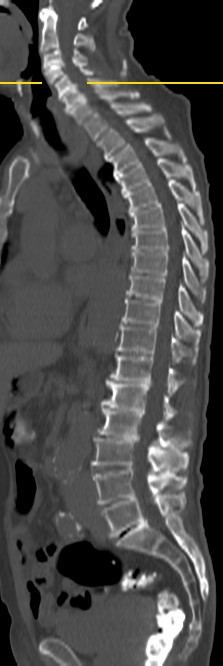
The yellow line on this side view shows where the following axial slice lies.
The line crosses the C5 vertebral body.
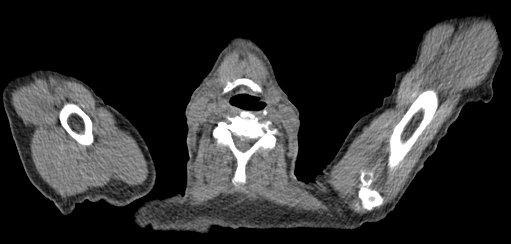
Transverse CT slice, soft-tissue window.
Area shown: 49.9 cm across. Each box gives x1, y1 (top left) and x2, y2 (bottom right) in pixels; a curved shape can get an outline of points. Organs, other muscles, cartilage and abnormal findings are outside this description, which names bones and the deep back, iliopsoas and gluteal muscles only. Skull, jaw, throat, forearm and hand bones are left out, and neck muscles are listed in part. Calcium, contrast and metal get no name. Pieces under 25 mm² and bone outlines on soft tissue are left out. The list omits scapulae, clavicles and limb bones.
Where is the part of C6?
Outline 220,131 230,134 234,147 241,153 250,150 261,137 268,134 274,137 274,142 271,147 260,145 255,149 243,165 243,181 235,181 238,159 230,145 218,141 217,134.
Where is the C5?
At x1=214 y1=117 x2=270 y2=136 and x1=266 y1=130 x2=276 y2=133.
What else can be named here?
Right paraspinal muscles (part): x1=209 y1=165 x2=227 y2=185
Left paraspinal muscles (part): x1=249 y1=162 x2=268 y2=189
Part of C4: x1=241 y1=111 x2=253 y2=116